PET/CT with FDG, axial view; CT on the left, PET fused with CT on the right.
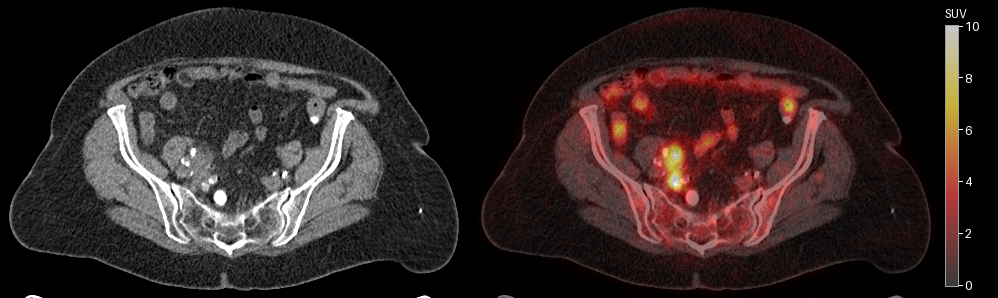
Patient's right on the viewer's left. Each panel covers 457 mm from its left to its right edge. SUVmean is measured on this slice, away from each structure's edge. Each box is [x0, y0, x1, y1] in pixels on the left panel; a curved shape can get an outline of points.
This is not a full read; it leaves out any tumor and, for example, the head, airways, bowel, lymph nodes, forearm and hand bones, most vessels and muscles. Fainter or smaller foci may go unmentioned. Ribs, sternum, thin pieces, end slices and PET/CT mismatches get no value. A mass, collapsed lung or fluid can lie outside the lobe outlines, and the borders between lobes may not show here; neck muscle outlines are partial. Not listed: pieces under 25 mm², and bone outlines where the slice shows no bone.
Pelvic level.
Left iliac artery: [282, 170, 290, 180]. The right iliac artery is at [180, 157, 189, 165]. Left iliac vein: [264, 177, 283, 189]. The right iliac vein is at [176, 166, 187, 177]. Right deep back muscles: [197, 240, 219, 251]. The left gluteus maximus is at outline 348,206 361,206 366,212 355,222 325,232 303,245 293,246 297,235 308,224, SUVmean about 0.5. The right gluteus maximus is at outline 111,206 124,207 149,218 171,240 186,249 168,248 114,222 105,212, SUVmean about 0.6. Left gluteus medius outline 361,130 378,153 378,172 372,191 364,197 334,203 304,219 314,193 347,168 354,140: SUVmean about 0.9. The right gluteus medius is at [83, 129, 158, 217], SUVmean about 0.8. The left gluteus minimus is at [341, 123, 355, 165]. Right gluteus minimus outline 107,121 115,132 116,145 126,166 108,151 103,137 103,124: SUVmean about 1.5. Left iliopsoas, [279, 115, 335, 182], SUVmean about 1.2. Right iliopsoas [130, 129, 187, 177]: SUVmean about 1.2. Left ilium outline 337,109 352,115 344,127 340,159 335,168 313,187 295,234 287,242 276,245 274,241 285,228 280,212 290,199 290,190 306,183 327,160 336,132: SUVmean about 2.4. The right ilium is at outline 119,104 124,106 127,137 136,160 170,187 176,201 176,226 183,233 184,242 168,236 153,186 120,151 119,133 108,114 108,109, SUVmean about 2.3. Sacrum [173, 186, 286, 254]: SUVmean about 2.3.
Further areas of uptake in the abdomen or pelvis: [189, 143, 216, 191], [141, 120, 154, 138], [311, 95, 322, 112], [225, 137, 241, 149], [162, 98, 174, 110] and [135, 88, 146, 99]; brightest of these: peak over SUV 10, where the scale ends.